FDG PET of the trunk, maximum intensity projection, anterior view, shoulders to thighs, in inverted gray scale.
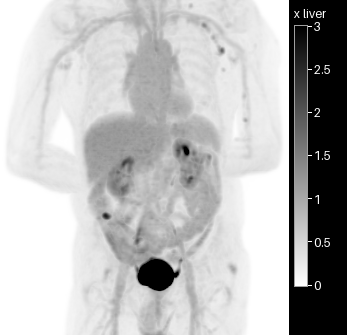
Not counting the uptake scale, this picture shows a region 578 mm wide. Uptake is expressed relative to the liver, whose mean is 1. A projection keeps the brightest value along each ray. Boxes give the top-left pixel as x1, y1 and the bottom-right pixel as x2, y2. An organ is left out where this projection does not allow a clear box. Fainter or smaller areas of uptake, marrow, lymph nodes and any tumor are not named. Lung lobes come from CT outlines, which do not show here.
| Structure | Location | Uptake |
|---|---|---|
| heart | x1=126 y1=70 x2=194 y2=121 | peak uptake 1.1 times the liver's mean |
| liver | x1=82 y1=111 x2=175 y2=189 | projected value about 1.1 x the liver's mean |
| spleen | x1=174 y1=114 x2=219 y2=151 | projected value about 0.8 x the liver's mean |
| left kidney | x1=168 y1=135 x2=206 y2=193 | peak above 3 times the liver's mean, the top of the scale |
| right kidney | x1=103 y1=149 x2=139 y2=201 | peak uptake 2.3 times the liver's mean |
| urinary bladder | x1=136 y1=257 x2=179 y2=292 | peak above 3 times the liver's mean, the top of the scale |
A focus of increased uptake lies in the right buttock or hip region, at x1=101 y1=212 x2=108 y2=219; peak uptake 2.7 times the liver's mean.